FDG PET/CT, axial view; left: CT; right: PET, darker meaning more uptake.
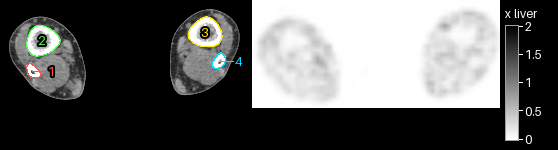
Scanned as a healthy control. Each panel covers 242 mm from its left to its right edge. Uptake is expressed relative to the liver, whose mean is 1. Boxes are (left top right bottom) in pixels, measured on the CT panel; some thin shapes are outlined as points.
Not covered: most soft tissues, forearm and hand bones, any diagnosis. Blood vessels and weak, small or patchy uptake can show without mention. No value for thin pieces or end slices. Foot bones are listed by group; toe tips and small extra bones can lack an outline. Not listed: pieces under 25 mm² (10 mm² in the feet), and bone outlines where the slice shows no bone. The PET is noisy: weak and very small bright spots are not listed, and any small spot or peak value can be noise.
The slice passes through the lower legs.
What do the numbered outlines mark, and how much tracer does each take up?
1: right fibula
2: right tibia, mean uptake 0.1 times the liver's
3: left tibia, mean uptake 0.1 times the liver's
4: left fibula